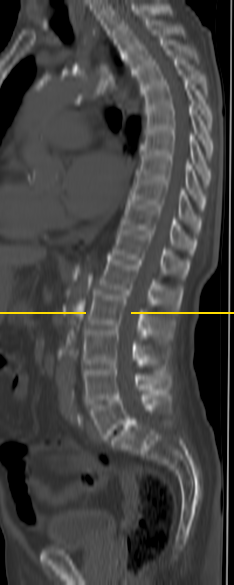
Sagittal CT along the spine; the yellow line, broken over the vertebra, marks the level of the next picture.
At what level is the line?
The line crosses the L2 vertebral body.
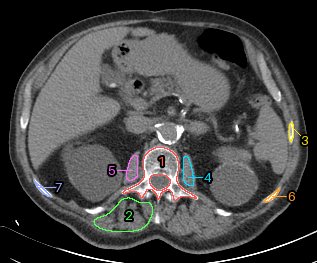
Axial CT, soft-tissue window.
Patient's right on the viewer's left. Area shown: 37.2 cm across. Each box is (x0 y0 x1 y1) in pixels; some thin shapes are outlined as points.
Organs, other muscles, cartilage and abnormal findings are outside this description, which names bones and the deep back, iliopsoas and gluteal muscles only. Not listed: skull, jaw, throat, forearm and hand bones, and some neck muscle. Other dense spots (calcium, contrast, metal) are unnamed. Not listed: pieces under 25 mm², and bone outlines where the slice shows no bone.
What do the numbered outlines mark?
1: L2 vertebra
2: right deep back muscles
3: left 10th rib
4: left psoas
5: right psoas
6: left 11th rib
7: right 11th rib
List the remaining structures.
Left 12th rib: (216 210 230 215)
Right 10th rib: (21 119 26 128)
Right 12th rib: (85 207 102 212)
Left deep back muscles: (164 199 223 236)